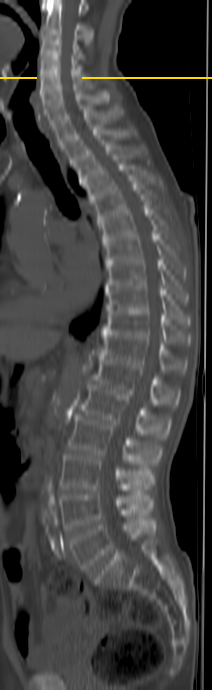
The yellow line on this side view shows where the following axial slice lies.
The slice is at C5.
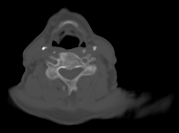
Transverse CT slice, bone window.
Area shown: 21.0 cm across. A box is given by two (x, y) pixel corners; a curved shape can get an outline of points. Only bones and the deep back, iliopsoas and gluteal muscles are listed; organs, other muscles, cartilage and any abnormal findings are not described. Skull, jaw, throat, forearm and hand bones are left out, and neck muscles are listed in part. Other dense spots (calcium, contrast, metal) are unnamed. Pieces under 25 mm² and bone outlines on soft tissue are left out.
The C5 vertebra is at (46, 52)-(95, 94).